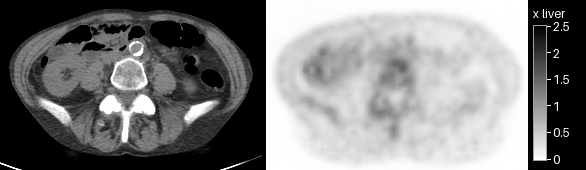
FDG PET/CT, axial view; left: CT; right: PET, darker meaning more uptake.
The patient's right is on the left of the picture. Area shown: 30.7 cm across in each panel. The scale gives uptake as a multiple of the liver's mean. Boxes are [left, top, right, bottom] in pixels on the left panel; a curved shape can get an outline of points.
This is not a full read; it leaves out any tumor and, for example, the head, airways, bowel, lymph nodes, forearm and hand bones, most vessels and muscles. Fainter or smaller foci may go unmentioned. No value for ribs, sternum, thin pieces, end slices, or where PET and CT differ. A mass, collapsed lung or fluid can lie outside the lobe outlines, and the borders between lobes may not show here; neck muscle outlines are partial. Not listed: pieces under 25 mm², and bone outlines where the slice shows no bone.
Level of the iliac crests.
Outlined structures:
Left kidney: [185, 81, 194, 90]
Right kidney: [43, 59, 80, 95]
Aorta: [130, 42, 142, 54]
Left deep back muscles: [132, 111, 180, 149]; mean uptake 0.4 times the liver's
Right deep back muscles: [73, 110, 119, 149]; mean uptake 0.4 times the liver's
Left psoas: [153, 64, 174, 92]; mean uptake 0.5 times the liver's
Right psoas: [81, 60, 104, 90]; mean uptake 0.5 times the liver's
Left ilium: [185, 101, 215, 122]
Right ilium: [42, 100, 69, 122]
Vertebrae (parts of two levels): [111, 59, 146, 89] and [100, 96, 117, 110] and [134, 96, 154, 113] and [105, 106, 118, 113] and [135, 107, 149, 114] and [123, 112, 130, 116] and [124, 117, 127, 123] and [122, 124, 127, 141]; mean uptake 1.2 times the liver's